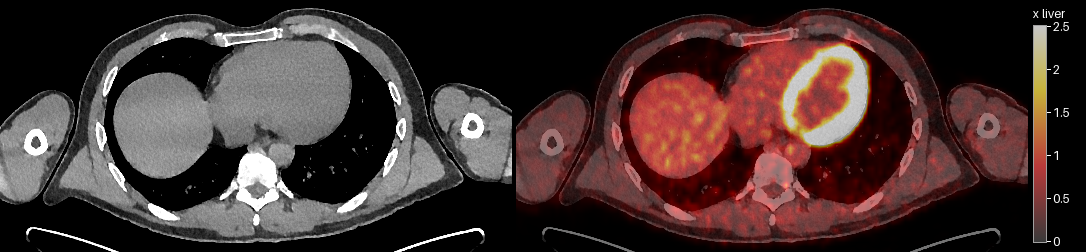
18F-FDG PET/CT, axial view; CT on the left, PET fused with CT on the right.
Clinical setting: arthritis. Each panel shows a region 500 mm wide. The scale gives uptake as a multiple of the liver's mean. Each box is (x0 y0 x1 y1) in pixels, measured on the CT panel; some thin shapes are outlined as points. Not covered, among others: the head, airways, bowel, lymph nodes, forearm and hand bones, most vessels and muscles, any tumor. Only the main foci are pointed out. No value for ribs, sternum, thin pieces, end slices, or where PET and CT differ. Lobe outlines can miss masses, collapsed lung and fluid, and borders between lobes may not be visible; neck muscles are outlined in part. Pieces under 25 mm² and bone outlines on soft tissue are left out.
Lower chest and upper abdomen.
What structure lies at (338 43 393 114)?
Left upper lobe, mean uptake 0.2 times the liver's.
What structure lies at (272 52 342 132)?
Left ventricle, mean uptake 1.2 times the liver's.
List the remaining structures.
Right humerus: (24 129 46 156); mean uptake 0.2 times the liver's
Sternum: (222 28 275 45)
Left lower lobe: (282 109 395 203); mean uptake 0.3 times the liver's
Left atrium: (272 119 282 128)
Right atrium: (209 84 262 136); mean uptake 0.8 times the liver's
Vertebrae (parts of three levels): (239 164 244 177) and (245 177 269 185) and (238 187 249 196) and (265 189 275 197) and (238 194 277 211) and (253 215 258 223)
Left humerus: (462 114 484 139); mean uptake 0.2 times the liver's
Aorta: (269 143 294 163); mean uptake 0.8 times the liver's
Myocardium: outline 317,44 331,45 347,62 350,100 344,117 330,132 314,140 297,141 281,129 294,133 313,132 327,124 340,106 343,76 334,56 327,51 317,51 304,61 274,102 271,117 264,111 264,99 278,75 297,56; above 2.5 times the liver's mean, the top of the scale
Left ribs: (329 29 357 51) and (389 82 400 104) and (397 119 405 138) and (383 149 396 175) and (276 180 293 197) and (337 193 365 212)
Right ribs: (160 33 166 41) and (103 67 116 95) and (97 122 105 151) and (109 164 126 191) and (219 180 238 199) and (149 204 179 220)
Liver: (112 71 212 179); mean uptake on this slice 0.9 times the whole liver's mean
Right deep back muscles: (204 202 251 231); mean uptake 0.5 times the liver's
Right ventricle: (221 39 316 106); mean uptake 0.8 times the liver's
Left deep back muscles: (263 202 316 228); mean uptake 0.5 times the liver's
Right lower lobe: outline 109,94 115,94 109,112 112,139 120,156 135,174 153,181 175,180 213,149 235,151 246,146 228,186 217,196 183,209 163,208 147,200 127,182 110,153 104,128; mean uptake 0.4 times the liver's
Inferior vena cava: (224 131 254 148)
Right middle lobe: (109 37 231 93); mean uptake 0.2 times the liver's